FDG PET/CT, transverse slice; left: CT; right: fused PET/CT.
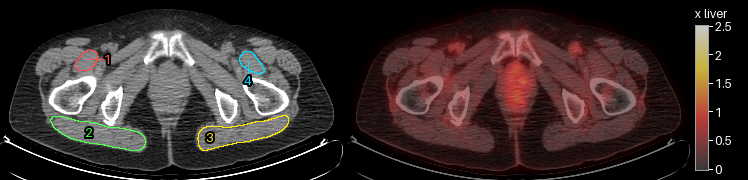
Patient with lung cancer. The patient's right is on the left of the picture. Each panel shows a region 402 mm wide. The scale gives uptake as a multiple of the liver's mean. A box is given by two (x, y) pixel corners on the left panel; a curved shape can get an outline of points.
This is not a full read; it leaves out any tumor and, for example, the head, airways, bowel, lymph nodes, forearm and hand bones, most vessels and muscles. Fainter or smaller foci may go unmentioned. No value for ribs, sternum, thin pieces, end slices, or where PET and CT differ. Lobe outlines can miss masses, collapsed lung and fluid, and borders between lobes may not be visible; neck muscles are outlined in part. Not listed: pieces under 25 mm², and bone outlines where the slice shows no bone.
Pelvic level.
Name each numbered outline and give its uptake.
1: right iliopsoas muscle, about 0.4 x liver
2: right gluteus maximus, about 0.3 x liver
3: left gluteus maximus, about 0.2 x liver
4: left iliopsoas muscle, about 0.3 x liver
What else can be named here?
Right femoral artery: (102, 44)-(107, 48)
Left ischium: (215, 90)-(237, 122); about 0.4 x liver
Left pubis: (169, 32)-(193, 65); about 0.6 x liver
Right ischium: (101, 88)-(121, 125); about 0.4 x liver
Right pubis: (144, 33)-(167, 64); about 0.5 x liver
Left femur: (243, 77)-(287, 114); about 0.2 x liver
Right femur: (49, 75)-(96, 114); about 0.2 x liver